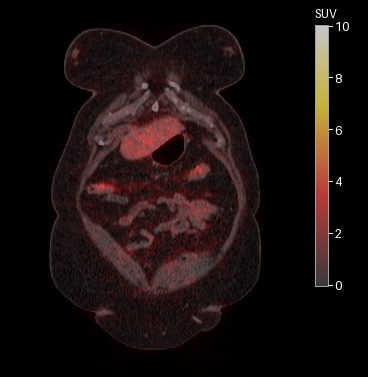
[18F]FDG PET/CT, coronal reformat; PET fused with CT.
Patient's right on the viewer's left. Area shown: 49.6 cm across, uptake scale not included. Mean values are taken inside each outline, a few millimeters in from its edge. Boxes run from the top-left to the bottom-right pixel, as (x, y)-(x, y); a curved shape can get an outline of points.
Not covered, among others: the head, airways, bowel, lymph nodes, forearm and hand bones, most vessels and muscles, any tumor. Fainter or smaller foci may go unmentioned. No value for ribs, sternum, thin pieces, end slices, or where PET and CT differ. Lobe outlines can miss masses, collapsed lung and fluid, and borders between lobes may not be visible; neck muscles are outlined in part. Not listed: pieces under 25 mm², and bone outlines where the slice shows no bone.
The plane lies in the front part of the trunk.
[{"structure": "liver", "location": "(120, 116)-(183, 158)", "uptake": "SUVmean about 2.4"}, {"structure": "stomach", "location": "(150, 131)-(188, 166)", "uptake": "SUVmean about 0.5"}]